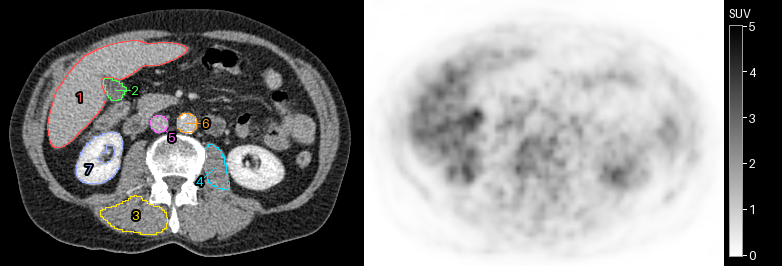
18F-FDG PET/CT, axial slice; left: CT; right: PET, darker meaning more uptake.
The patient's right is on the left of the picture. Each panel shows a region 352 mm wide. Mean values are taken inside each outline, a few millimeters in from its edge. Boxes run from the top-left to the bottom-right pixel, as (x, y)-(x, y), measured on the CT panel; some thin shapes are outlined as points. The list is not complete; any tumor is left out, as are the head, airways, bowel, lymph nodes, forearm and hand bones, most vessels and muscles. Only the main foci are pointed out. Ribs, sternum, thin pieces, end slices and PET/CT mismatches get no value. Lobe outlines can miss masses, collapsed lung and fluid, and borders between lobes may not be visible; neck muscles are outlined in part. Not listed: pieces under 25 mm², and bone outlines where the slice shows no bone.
The slice passes through the abdomen.
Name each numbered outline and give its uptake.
1: liver, SUVmean about 1.9
2: gallbladder, SUVmean about 0.9
3: right deep back muscles, SUVmean about 0.9
4: left psoas, SUVmean about 1.0
5: inferior vena cava, SUVmean about 1.8
6: aorta, SUVmean about 1.4
7: right kidney, SUVmean about 2.2
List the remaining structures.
Left kidney: (227, 144)-(284, 189); SUVmean about 1.9
Pancreas: (137, 93)-(176, 115); SUVmean about 1.4
Left deep back muscles: (182, 196)-(247, 239); SUVmean about 0.8
Right psoas: (120, 143)-(146, 186); SUVmean about 1.0
Vertebrae (parts of two levels): (147, 135)-(204, 203) and (159, 190)-(169, 203) and (176, 190)-(189, 205) and (170, 212)-(178, 231); SUVmean about 2.1